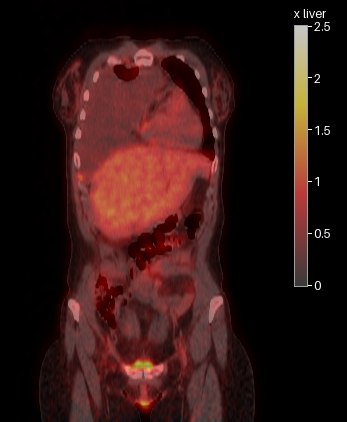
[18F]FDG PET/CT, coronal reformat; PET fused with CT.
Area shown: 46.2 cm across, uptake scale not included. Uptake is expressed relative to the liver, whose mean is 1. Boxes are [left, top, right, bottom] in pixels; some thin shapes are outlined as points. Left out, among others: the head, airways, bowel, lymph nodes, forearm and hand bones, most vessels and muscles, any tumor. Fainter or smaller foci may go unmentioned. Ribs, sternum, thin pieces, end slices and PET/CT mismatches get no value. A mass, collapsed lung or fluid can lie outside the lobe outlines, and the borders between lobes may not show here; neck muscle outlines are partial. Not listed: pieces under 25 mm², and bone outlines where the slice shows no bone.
The plane lies in the front part of the trunk.
[{"structure": "gallbladder", "location": "[132, 225, 140, 233]"}, {"structure": "liver", "location": "[88, 147, 207, 237]", "uptake": "here 1.0 times the whole liver's mean"}, {"structure": "left upper lobe", "location": "outline 165,59 179,59 179,62 186,69 190,69 199,84 201,96 204,97 204,108 207,109 208,127 212,134 212,155 205,155 202,152 202,147 205,143 205,131 203,130 205,125 202,121 201,109 164,68 162,63 165,62", "uptake": "mean uptake 0.2 times the liver's"}, {"structure": "stomach", "location": "[148, 209, 180, 233]", "uptake": "mean uptake 0.4 times the liver's"}, {"structure": "myocardium", "location": "[175, 113, 202, 149]"}, {"structure": "left ventricle", "location": "[182, 122, 199, 146]", "uptake": "mean uptake 0.5 times the liver's"}, {"structure": "right ventricle", "location": "[146, 91, 191, 149]", "uptake": "mean uptake 0.7 times the liver's"}, {"structure": "left femoral artery", "location": "[183, 350, 186, 365]"}, {"structure": "left iliopsoas", "location": "[191, 309, 209, 362]", "uptake": "mean uptake 0.3 times the liver's"}, {"structure": "right iliopsoas", "location": "[80, 322, 94, 355]"}, {"structure": "left ilium", "location": "[209, 297, 221, 321]", "uptake": "mean uptake 0.6 times the liver's"}, {"structure": "left pubic bone near the pubic tubercle", "location": "[144, 366, 162, 377]"}, {"structure": "right ilium", "location": "[68, 300, 78, 321]"}, {"structure": "right pubic bone near the pubic tubercle", "location": "[126, 366, 141, 377]"}, {"structure": "sternum", "location": "[134, 50, 152, 65]"}, {"structure": "right ribs", "location": "[108, 56, 115, 65] and [94, 72, 97, 80] and [84, 91, 88, 99] and [81, 109, 84, 118] and [76, 131, 80, 140] and [74, 153, 79, 168]"}, {"structure": "left ribs", "location": "[178, 56, 182, 62] and [194, 69, 198, 77] and [202, 88, 206, 96] and [208, 109, 212, 118] and [213, 128, 216, 137] and [211, 156, 217, 171]"}]
There is also increased uptake at [136, 363, 141, 365] and [147, 363, 149, 368] (highest among them: peak uptake 2.2 times the liver's mean).